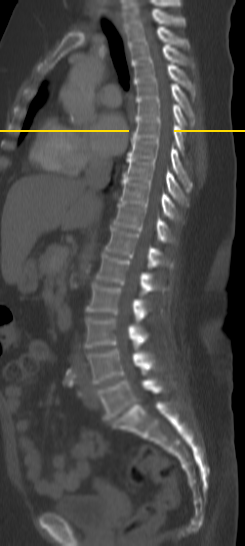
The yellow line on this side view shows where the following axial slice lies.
Level: T7.
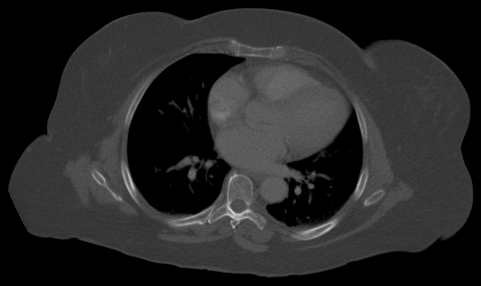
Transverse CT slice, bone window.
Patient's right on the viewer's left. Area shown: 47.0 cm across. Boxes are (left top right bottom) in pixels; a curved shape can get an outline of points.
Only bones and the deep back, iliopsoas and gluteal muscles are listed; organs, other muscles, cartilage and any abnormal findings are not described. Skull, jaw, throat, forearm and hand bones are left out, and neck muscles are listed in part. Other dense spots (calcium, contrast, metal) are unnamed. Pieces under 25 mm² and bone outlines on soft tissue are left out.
| Structure | Location |
|---|---|
| part of T6 | (231 219 239 228) |
| T7 vertebra | outline 234,175 250,179 253,198 248,206 241,198 234,198 230,208 235,213 246,209 258,213 264,219 262,228 250,218 235,220 228,215 209,223 212,213 226,203 229,178 |
| left 5th rib | (356 105 367 141) |
| left 6th rib | (354 168 367 200) |
| left 7th rib | outline 334,219 338,219 336,223 328,231 316,237 302,240 291,235 303,230 314,229 |
| right 5th rib | (125 82 147 126) |
| right 6th rib | (122 162 139 204) |
| right 7th rib | outline 213,206 214,209 203,223 174,226 168,221 188,218 |
| sternum | (238 44 273 56) |
| left scapula | (364 190 382 204) |
| right scapula | (92 170 120 199) |
| left deep back muscles | (239 222 270 241) |
| right deep back muscles | (199 219 228 235) |